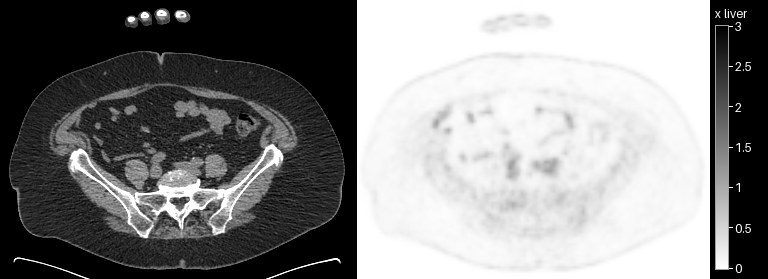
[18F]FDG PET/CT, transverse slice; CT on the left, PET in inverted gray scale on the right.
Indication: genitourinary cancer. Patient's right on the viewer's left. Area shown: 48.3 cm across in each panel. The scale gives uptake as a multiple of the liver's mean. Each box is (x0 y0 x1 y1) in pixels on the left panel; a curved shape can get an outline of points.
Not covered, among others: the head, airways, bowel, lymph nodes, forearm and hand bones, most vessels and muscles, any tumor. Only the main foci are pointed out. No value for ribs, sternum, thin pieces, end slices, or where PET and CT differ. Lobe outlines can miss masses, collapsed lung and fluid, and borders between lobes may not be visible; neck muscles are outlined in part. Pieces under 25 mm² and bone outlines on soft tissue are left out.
The slice passes through the pelvis.
Structures:
- Left iliac artery: (192 157 203 165)
- Right iliac artery: (151 152 164 164)
- Left iliac vein: (174 162 201 175); about 0.9 x liver
- Right iliac vein: (150 165 161 178); about 0.9 x liver
- Left paraspinal muscles: (185 216 206 236); about 0.3 x liver
- Right paraspinal muscles: (154 219 176 238); about 0.3 x liver
- Left gluteus maximus: (233 214 253 224)
- Right gluteus maximus: (103 216 129 232); about 0.2 x liver
- Left gluteus medius: (234 167 275 212); about 0.2 x liver
- Right gluteus medius: outline 79,173 95,182 121,204 126,212 125,217 118,217 86,195 75,179 75,175; about 0.2 x liver
- Left psoas muscle: (204 155 225 176); about 0.2 x liver
- Left iliacus muscle: outline 258,157 257,161 237,183 229,186 227,185 227,182 240,170
- Right psoas muscle: (125 161 147 185); about 0.2 x liver
- Right iliacus muscle: outline 95,165 100,166 109,174 124,182 130,189 125,189 112,183
- Left iliac bone: outline 270,144 281,152 283,156 281,163 277,166 268,166 250,182 232,205 231,218 226,222 224,232 214,234 209,219 221,207 224,190 239,184 259,162 265,147; about 0.4 x liver
- Right iliac bone: outline 79,148 82,148 91,164 108,181 133,196 139,211 152,222 147,237 141,236 128,223 128,213 124,205 110,191 81,170 77,169 73,172 69,168 71,154; about 0.4 x liver
- Sacrum: (135 182 223 228); about 0.5 x liver
- Vertebra: (173 171 183 174)